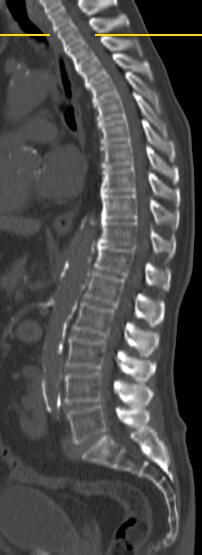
Sagittal CT along the spine; the yellow line, broken over the vertebra, marks the level of the next picture.
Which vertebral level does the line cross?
Level: T2.
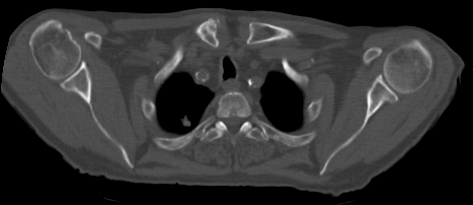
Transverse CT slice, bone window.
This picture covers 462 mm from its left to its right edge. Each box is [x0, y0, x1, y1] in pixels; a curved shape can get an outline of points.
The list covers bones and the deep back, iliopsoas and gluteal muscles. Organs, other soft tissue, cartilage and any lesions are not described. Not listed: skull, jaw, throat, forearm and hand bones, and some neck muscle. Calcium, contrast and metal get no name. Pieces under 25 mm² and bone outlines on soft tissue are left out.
Anatomy:
T2: [217, 92, 250, 117]
Part of T3: [201, 121, 227, 142] and [240, 121, 267, 142]
Left rib 1: [283, 60, 307, 85]
Left rib 2: [308, 100, 320, 120]
Left rib 3: outline 252,117 278,132 295,137 314,132 314,136 302,145 291,146 268,137
Right rib 1: outline 180,47 182,57 179,62 163,79 157,82 155,75 167,63 171,62
Right rib 2: [143, 100, 154, 119]
Right rib 3: outline 211,117 214,118 213,122 201,136 193,137 180,148 164,148 155,142 155,138 183,137
Sternum: [214, 18, 223, 29]
Left clavicle: [247, 22, 293, 44]
Right clavicle: [193, 19, 218, 46]
Left humerus: [382, 39, 432, 94]
Right humerus: [29, 20, 81, 80]
Left scapula: outline 380,73 396,92 397,101 386,103 375,112 321,173 334,150 360,127 366,112 366,88 and [363, 47, 381, 64]
Right scapula: outline 82,59 92,77 93,112 107,132 123,145 131,166 98,127 89,106 60,85 and [84, 32, 101, 48]
Left paraspinal muscles: [238, 140, 271, 165]
Right paraspinal muscles: [195, 140, 230, 166]